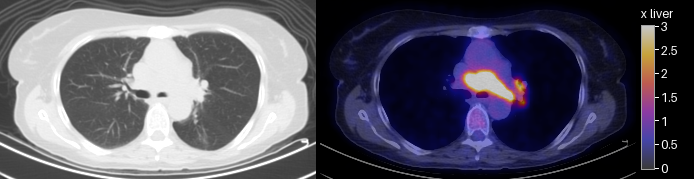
[18F]FDG PET/CT, axial slice (lung window); CT on the left, PET fused with CT on the right.
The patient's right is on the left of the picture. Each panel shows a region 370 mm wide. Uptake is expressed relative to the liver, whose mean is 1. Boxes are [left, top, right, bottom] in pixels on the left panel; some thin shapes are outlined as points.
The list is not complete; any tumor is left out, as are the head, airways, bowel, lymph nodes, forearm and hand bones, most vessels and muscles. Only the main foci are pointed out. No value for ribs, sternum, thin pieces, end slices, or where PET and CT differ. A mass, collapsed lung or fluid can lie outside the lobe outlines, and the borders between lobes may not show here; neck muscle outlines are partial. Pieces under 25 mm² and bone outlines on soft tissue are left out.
The slice passes through the chest.
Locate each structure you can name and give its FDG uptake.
The lower lobe of the left lung is at [173, 112, 234, 151], about 0.2 x liver. The lower lobe of the right lung is at [69, 103, 146, 148], about 0.2 x liver. Upper lobe of the left lung [174, 32, 260, 135]: about 0.1 x liver. Upper lobe of the right lung, [60, 36, 147, 116], about 0.2 x liver. The aorta is at [146, 43, 175, 69] and [169, 94, 191, 120], about 0.7 x liver. The pulmonary artery is at [179, 74, 193, 95]. Left paraspinal muscles, [161, 147, 185, 160], about 0.3 x liver. Right paraspinal muscles [130, 146, 154, 159]: about 0.4 x liver. Left scapula: [238, 113, 275, 148]. The right scapula is at [39, 110, 79, 147]. Sternum at [147, 26, 173, 38]. Vertebra, [147, 105, 168, 134] and [142, 140, 171, 150], about 0.9 x liver. The right ribs are at [73, 37, 89, 49] and [54, 74, 59, 94] and [59, 107, 68, 127] and [84, 141, 110, 154]. Left ribs at [221, 29, 239, 38] and [256, 56, 264, 72] and [258, 87, 263, 106] and [232, 122, 252, 146].
An area of increased uptake lies in the chest, left of the midline, next to the aorta, covering [141, 70, 205, 105]; peak above the display maximum of 3 x liver.